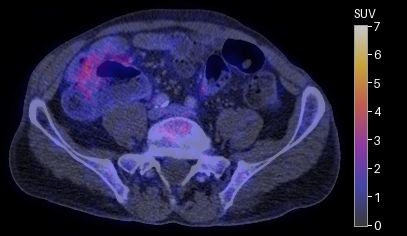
PET/CT with FDG, axial slice; PET fused with CT.
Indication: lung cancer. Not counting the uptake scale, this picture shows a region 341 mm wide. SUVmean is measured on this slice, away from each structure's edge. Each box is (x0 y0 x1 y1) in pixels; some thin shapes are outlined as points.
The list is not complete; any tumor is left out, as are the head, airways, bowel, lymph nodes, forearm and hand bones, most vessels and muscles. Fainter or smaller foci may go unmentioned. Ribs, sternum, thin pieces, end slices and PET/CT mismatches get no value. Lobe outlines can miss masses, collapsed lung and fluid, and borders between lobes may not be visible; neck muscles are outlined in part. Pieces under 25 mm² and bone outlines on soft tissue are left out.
Pelvis.
| Structure | Location | Uptake |
|---|---|---|
| left common iliac artery | (185 96 197 108) | - |
| right iliac artery | (154 93 168 108) | - |
| left iliac vein | (165 104 194 115) | - |
| right iliac vein | (148 107 162 120) | - |
| left deep back muscles | (182 187 219 218) | SUVmean about 0.4 |
| right deep back muscles | (131 179 167 217) | SUVmean about 0.4 |
| left gluteus medius | outline 322,119 327,121 327,135 313,165 270,191 240,198 238,195 245,184 302,144 | SUVmean about 0.4 |
| right gluteus medius | outline 32,127 69,158 99,176 108,191 100,192 81,185 41,163 29,143 28,133 | SUVmean about 0.4 |
| left psoas | (215 109 259 146) | SUVmean about 0.5 |
| left iliacus | outline 295,102 299,102 298,123 284,145 254,160 240,157 240,153 253,149 265,139 281,136 | SUVmean about 0.4 |
| right psoas | (105 102 145 141) | SUVmean about 0.6 |
| right iliacus | (69 139 107 155) | - |
| left ilium | outline 308,85 318,90 324,101 324,112 318,123 296,145 254,172 237,189 231,205 225,209 218,193 228,186 238,162 253,164 264,161 288,143 299,123 303,90 | SUVmean about 1.1 |
| right ilium | outline 34,98 44,99 51,121 69,146 81,155 111,162 117,177 128,189 124,203 118,201 114,190 93,169 72,157 32,123 29,105 | SUVmean about 1.1 |
| sacrum | outline 154,142 162,146 199,147 206,155 222,156 230,163 219,177 215,177 213,172 208,175 197,171 182,185 197,159 155,155 154,160 159,164 169,191 154,166 144,172 139,168 128,172 118,165 120,156 147,152 149,144 | SUVmean about 1.2 |
| vertebra | (149 118 210 149) | SUVmean about 1.8 |